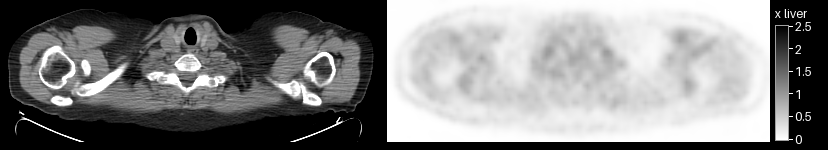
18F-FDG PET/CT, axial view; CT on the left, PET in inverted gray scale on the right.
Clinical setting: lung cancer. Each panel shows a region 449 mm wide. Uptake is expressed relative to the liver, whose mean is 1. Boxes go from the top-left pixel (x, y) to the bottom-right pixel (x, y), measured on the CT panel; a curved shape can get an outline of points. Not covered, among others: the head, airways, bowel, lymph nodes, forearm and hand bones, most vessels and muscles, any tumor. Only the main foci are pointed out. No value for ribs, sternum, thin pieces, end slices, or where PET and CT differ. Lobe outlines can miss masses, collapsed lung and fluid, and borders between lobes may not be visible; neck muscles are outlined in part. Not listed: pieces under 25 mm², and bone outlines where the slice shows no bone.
Lower neck and top of the chest.
[{"structure": "left thyroid lobe", "location": "(201, 35) to (206, 46)"}, {"structure": "right thyroid lobe", "location": "(174, 35) to (179, 45)"}, {"structure": "left deep back muscles", "location": "(191, 87) to (215, 106)", "uptake": "mean uptake 0.5 times the liver's"}, {"structure": "right deep back muscles", "location": "(158, 85) to (181, 105)", "uptake": "mean uptake 0.5 times the liver's"}, {"structure": "left clavicle", "location": "(281, 81) to (299, 95)"}, {"structure": "right clavicle", "location": "outline (116, 70) (120, 70) (119, 74) (95, 93) (79, 94) (74, 90) (77, 82) (96, 83)"}, {"structure": "left humerus", "location": "(305, 52) to (334, 85)", "uptake": "mean uptake 0.3 times the liver's"}, {"structure": "right humerus", "location": "(39, 46) to (74, 88)", "uptake": "mean uptake 0.3 times the liver's"}, {"structure": "left scapula", "location": "(299, 82) to (320, 104)"}, {"structure": "right scapula", "location": "(52, 96) to (71, 105) and (82, 61) to (89, 73)"}, {"structure": "vertebrae (parts of two levels)", "location": "(172, 54) to (204, 70) and (157, 74) to (183, 88) and (192, 76) to (217, 88) and (183, 87) to (191, 92)", "uptake": "mean uptake 0.7 times the liver's"}, {"structure": "right rib", "location": "(146, 72) to (161, 79)"}, {"structure": "left rib", "location": "(217, 77) to (224, 81)"}]